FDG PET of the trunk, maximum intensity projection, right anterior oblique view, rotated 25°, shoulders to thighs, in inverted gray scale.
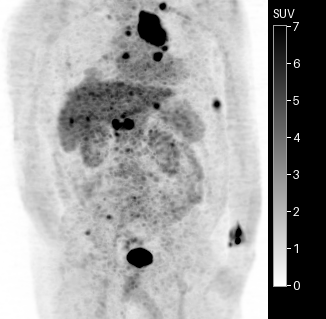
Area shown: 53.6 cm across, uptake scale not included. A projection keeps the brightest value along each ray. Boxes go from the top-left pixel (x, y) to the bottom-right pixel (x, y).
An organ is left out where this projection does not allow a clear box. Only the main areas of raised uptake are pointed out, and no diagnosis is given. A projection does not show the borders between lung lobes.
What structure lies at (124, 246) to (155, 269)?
Urinary bladder, peak above SUV 7, the top of the scale.
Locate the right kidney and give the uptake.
At (76, 120) to (112, 170); peak SUV 5.7 in this picture.
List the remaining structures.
Spleen: (154, 94) to (208, 146); projected value about SUV 2.9
Liver: (58, 68) to (178, 155); projected value about SUV 4.2
Left kidney: (145, 128) to (182, 179); peak SUV 6.0 in this picture
Increased uptake in the chest, left of the midline covers (136, 10) to (168, 52) (peak above SUV 7, the top of the scale). A focus of increased uptake lies over the spine, at (111, 117) to (135, 137); peak above SUV 7, the top of the scale. Focal uptake in the lower neck or upper chest, left of the midline, at (158, 2) to (167, 11): peak above SUV 7, the top of the scale. A focus of increased uptake lies in the chest, left of the midline, at (151, 51) to (163, 61); peak above SUV 7, the top of the scale. A focus of increased uptake lies over the spine, at (121, 51) to (130, 59); peak above SUV 7, the top of the scale. A focus of increased uptake lies over the liver, at (152, 102) to (159, 108); peak above SUV 7, the top of the scale. At the edge of a vertebra, degenerative change or muscle can take up FDG; infection, inflammation or a tumor can look the same.
Further increased uptake at (233, 225) to (242, 244) (peak above SUV 7, the top of the scale) lies outside the named organs, though on this projection it may overlap them.